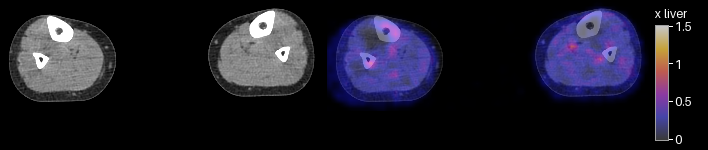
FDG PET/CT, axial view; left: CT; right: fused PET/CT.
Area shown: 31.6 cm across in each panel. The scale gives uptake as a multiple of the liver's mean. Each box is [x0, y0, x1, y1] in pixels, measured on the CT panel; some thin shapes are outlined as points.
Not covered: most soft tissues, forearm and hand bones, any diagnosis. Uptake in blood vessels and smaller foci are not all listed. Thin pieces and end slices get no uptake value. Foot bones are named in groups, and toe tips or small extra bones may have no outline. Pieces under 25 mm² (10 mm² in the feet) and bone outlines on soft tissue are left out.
The slice passes through the lower legs.
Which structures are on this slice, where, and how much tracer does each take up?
Structures:
Left fibula: [276, 46, 289, 61]
Right fibula: [33, 52, 48, 68]
Left tibia: [249, 10, 274, 38]; about 0.1 x liver
Right tibia: [47, 16, 73, 42]; about 0.4 x liver